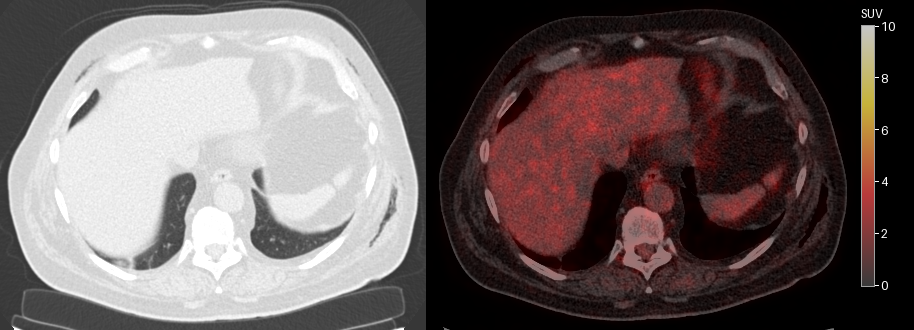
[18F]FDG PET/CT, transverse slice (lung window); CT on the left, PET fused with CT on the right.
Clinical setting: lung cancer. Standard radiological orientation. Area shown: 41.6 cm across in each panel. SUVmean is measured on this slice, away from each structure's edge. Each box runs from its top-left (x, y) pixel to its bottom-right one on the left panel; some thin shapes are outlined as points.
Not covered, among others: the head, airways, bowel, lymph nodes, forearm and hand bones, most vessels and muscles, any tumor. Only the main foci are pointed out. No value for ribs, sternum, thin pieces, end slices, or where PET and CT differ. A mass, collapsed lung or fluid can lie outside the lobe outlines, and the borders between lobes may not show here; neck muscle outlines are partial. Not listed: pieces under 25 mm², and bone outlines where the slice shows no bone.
Level of the lung bases and upper abdomen.
Structures:
Liver: (59, 57) to (260, 253); SUVmean about 1.9
Left lower lobe: outline (256, 169) (263, 171) (270, 208) (285, 225) (301, 231) (324, 231) (350, 217) (349, 222) (335, 238) (310, 252) (292, 258) (270, 258) (254, 247) (250, 236) (256, 216) (251, 191) (256, 183) (251, 176); SUVmean about 0.2
Right lower lobe: outline (185, 172) (195, 179) (195, 190) (184, 212) (183, 242) (167, 261) (158, 267) (137, 270) (111, 264) (94, 252) (93, 248) (111, 257) (133, 257) (147, 248) (156, 233) (165, 188) (173, 177); SUVmean about 0.3
Right middle lobe: outline (94, 89) (98, 91) (98, 101) (83, 119) (70, 127) (74, 114) (90, 98)
Spleen: (271, 185) to (333, 219) and (334, 171) to (349, 185); SUVmean about 1.8
Aorta: (214, 183) to (244, 211); SUVmean about 1.4
Inferior vena cava: (171, 146) to (198, 168); SUVmean about 1.5
Left deep back muscles: (224, 266) to (278, 295); SUVmean about 0.8
Right deep back muscles: (153, 268) to (212, 298); SUVmean about 0.6
Vertebrae (parts of three levels): outline (204, 208) (226, 212) (232, 228) (230, 230) (228, 223) (218, 216) (213, 218) (211, 215) (206, 222) (204, 219) (201, 223) (203, 228) (198, 228) (198, 235) (205, 240) (213, 237) (201, 245) (204, 255) (209, 258) (194, 259) (196, 239) (193, 222) (197, 212) and (207, 239) to (224, 242) and (222, 248) to (240, 258) and outline (239, 256) (240, 259) (225, 267) (218, 278) (207, 268) (193, 262) (193, 260) (194, 262) (207, 260) (218, 263) (222, 260) (236, 259) and (216, 288) to (221, 292)
Right ribs: (67, 94) to (86, 118) and (51, 140) to (58, 162) and (56, 189) to (69, 222) and (178, 241) to (192, 262) and (91, 256) to (135, 279)
Left ribs: (342, 83) to (357, 99) and (368, 123) to (377, 144) and (365, 168) to (375, 198) and outline (339, 239) (343, 239) (340, 245) (326, 258) (310, 267) (299, 268) (304, 263) (315, 259) (325, 248) and (236, 239) to (245, 252)